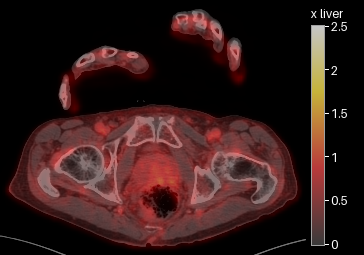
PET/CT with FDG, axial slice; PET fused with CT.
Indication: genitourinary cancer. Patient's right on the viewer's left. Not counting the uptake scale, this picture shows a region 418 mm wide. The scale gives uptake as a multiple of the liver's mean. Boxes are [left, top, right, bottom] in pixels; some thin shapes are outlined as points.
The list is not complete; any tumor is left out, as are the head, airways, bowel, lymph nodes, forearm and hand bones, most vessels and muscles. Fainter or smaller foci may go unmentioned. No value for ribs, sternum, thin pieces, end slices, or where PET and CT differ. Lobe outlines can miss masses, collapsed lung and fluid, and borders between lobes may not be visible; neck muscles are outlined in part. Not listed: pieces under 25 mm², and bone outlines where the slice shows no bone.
Pelvis.
The urinary bladder is at [146, 146, 153, 149]. Left femoral artery at [212, 128, 220, 135]. Right femoral artery at [95, 122, 102, 131]. Left femoral vein: [205, 131, 212, 137]. Right femoral vein: [102, 127, 109, 132]. Left gluteus maximus [166, 199, 255, 236]: mean uptake 0.3 times the liver's. Right gluteus maximus outline 56,198 82,200 123,215 138,227 139,234 132,236 106,228 57,209 44,199: mean uptake 0.3 times the liver's. The right gluteus medius is at [32, 155, 40, 176]. The left iliopsoas is at [222, 132, 243, 146], mean uptake 0.4 times the liver's. Right iliopsoas, [73, 127, 96, 139], mean uptake 0.3 times the liver's. Left ischium, [190, 164, 221, 205], mean uptake 0.3 times the liver's. The left pubic bone is at [157, 117, 181, 148], mean uptake 0.4 times the liver's. The right acetabulum, ischium and pubic bone are at outline 136,117 152,118 154,138 136,145 125,144 123,139 119,142 116,151 116,187 120,200 119,202 112,201 85,187 86,181 97,176 110,163 110,153 106,148 102,149 101,145 122,135 132,126, mean uptake 0.4 times the liver's. The coccyx or lowest sacrum is at [146, 225, 157, 230]. The left femur is at [210, 150, 277, 203], mean uptake 0.2 times the liver's. The right femur is at [37, 144, 104, 197], mean uptake 0.2 times the liver's.